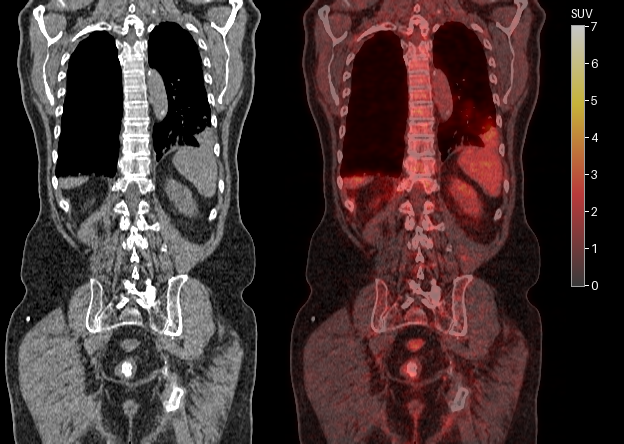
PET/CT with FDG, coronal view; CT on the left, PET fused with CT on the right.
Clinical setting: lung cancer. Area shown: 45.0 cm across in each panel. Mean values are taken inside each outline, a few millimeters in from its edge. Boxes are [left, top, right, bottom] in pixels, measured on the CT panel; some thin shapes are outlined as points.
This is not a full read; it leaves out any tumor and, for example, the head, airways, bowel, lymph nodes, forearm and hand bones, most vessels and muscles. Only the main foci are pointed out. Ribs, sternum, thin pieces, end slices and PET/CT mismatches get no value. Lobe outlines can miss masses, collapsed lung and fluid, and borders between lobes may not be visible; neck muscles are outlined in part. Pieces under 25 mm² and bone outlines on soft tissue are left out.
The plane lies in the back part of the trunk.
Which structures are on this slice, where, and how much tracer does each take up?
Left kidney [166, 180, 196, 214]: SUVmean about 2.4. The liver is at [59, 178, 86, 186], SUVmean about 2.4. Left lower lobe [148, 60, 209, 158]: SUVmean about 0.7. The right lower lobe is at [56, 81, 121, 175], SUVmean about 0.6. Left upper lobe, [148, 22, 201, 72], SUVmean about 0.6. The right upper lobe is at [67, 32, 119, 95], SUVmean about 0.6. The spleen is at [172, 146, 216, 196], SUVmean about 2.4. The aorta is at [147, 69, 168, 121], SUVmean about 1.6. Left deep back muscles, [141, 236, 171, 280] and [136, 0, 157, 20], SUVmean about 1.1. The right deep back muscles are at [89, 225, 126, 295] and [109, 0, 126, 23], SUVmean about 0.7. Left gluteus maximus [189, 345, 240, 443]: SUVmean about 0.7. Right gluteus maximus, [20, 309, 96, 443], SUVmean about 0.7. Left gluteus medius, [181, 279, 211, 355], SUVmean about 0.8. Right gluteus medius [69, 283, 89, 323]: SUVmean about 0.7. Left ilium [164, 274, 187, 338]: SUVmean about 1.2. Left ischium, [164, 386, 182, 411], SUVmean about 0.6. Left hip bone at [162, 367, 166, 374]. Right ilium [86, 279, 102, 332]: SUVmean about 1.3. The sacrum is at [98, 303, 141, 331] and [136, 298, 166, 332] and [116, 298, 128, 308], SUVmean about 1.3. Right clavicle at [60, 0, 63, 5]. Left scapula outline 229,0 241,0 241,5 238,7 234,20 224,36 228,52 227,80 221,96 221,102 219,102 218,97 225,85 227,52 223,37 211,24 213,22 216,26 225,25 232,10: SUVmean about 0.9. Right scapula, outline 38,6 42,6 43,7 43,10 42,11 42,20 44,24 44,27 45,28 45,33 47,34 47,35 49,37 54,37 56,36 57,34 59,34 60,32 61,34 59,38 57,38 56,40 55,40 54,42 52,43 52,44 50,44 49,46 47,47 47,59 44,64 44,76 45,77 45,81 47,84 48,91 49,93 51,94 52,96 52,98 53,99 53,102 52,104 50,104 48,100 48,97 46,95 46,92 45,91 45,84 43,80 43,64 46,59 46,56 47,55 46,52 47,51 47,47 48,46 47,44 47,39 45,38 42,32 40,31 40,28 38,25 38,22 36,20 35,20 35,17 34,16 34,13 33,12 35,7 37,7, SUVmean about 0.6. Vertebrae (parts of 17 levels), [129, 4, 133, 12] and [124, 15, 141, 25] and [110, 22, 127, 35] and [134, 24, 143, 35] and [120, 41, 143, 57] and [122, 58, 143, 72] and [123, 73, 145, 87] and [123, 88, 146, 106] and [123, 105, 147, 119] and [122, 122, 147, 136] and [122, 139, 149, 154] and [120, 155, 149, 175] and [118, 176, 150, 192] and [113, 200, 128, 214] and [137, 200, 147, 213] and [120, 215, 123, 229] and [140, 215, 159, 229] and [124, 217, 128, 229] and [136, 219, 139, 228] and [127, 227, 142, 246] and [144, 238, 147, 246] and [162, 244, 166, 250] and [131, 247, 138, 261] and [132, 266, 138, 278] and [146, 279, 149, 286] and [123, 281, 129, 286] and [128, 285, 152, 299], SUVmean about 2.2. The right ribs are at outline 99,22 105,22 105,23 106,24 109,24 109,25 110,26 110,29 93,29 92,30 92,31 87,31 86,32 86,33 83,33 82,34 82,35 79,35 78,36 76,36 75,37 74,40 73,40 73,37 75,37 76,36 77,36 78,35 78,34 79,34 80,33 80,32 82,32 83,31 83,30 84,30 85,29 85,28 86,28 87,27 87,26 95,26 96,25 96,24 98,24 99,23 and [115, 39, 121, 48] and [61, 52, 68, 65] and [119, 54, 122, 65] and [59, 71, 64, 80] and [57, 88, 64, 96] and [56, 107, 61, 115] and [55, 126, 59, 138] and [53, 150, 56, 162] and [52, 176, 56, 186] and [112, 182, 117, 190] and [60, 199, 67, 209]. The left ribs are at [147, 24, 152, 31] and [186, 24, 196, 31] and [142, 39, 146, 50] and [199, 39, 205, 50] and [203, 58, 209, 66] and [204, 75, 211, 83] and [208, 94, 213, 106] and [211, 116, 215, 126] and [214, 144, 218, 154] and [218, 180, 222, 192] and [150, 185, 152, 188] and [209, 208, 215, 218].